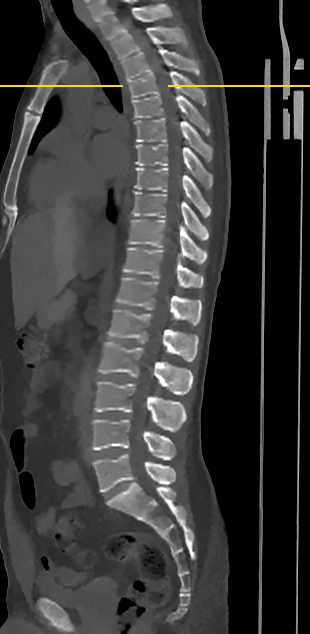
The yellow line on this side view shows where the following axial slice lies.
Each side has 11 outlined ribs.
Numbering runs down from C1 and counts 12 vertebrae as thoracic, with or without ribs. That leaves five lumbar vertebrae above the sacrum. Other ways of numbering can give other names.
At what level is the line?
The slice is at T4.
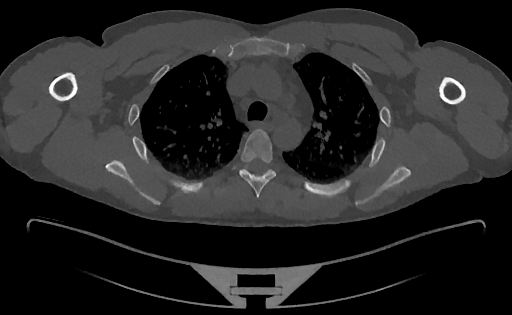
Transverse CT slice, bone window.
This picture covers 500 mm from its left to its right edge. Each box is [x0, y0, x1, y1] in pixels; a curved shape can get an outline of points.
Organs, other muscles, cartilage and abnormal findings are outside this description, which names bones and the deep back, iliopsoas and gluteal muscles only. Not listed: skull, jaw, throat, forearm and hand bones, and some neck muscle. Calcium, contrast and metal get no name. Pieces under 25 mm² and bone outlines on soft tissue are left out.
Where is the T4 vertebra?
At [239, 130, 272, 163] and outline 239,171 261,179 264,178 265,174 273,171 275,175 261,188 258,199 253,188 239,175.
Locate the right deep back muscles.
At [217, 179, 253, 205].
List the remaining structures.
Right 4th rib: [132, 137, 148, 162]
Right 2nd rib: [151, 65, 168, 84]
Right humerus: [47, 71, 77, 101]
Sternum: [228, 37, 290, 57]
Left 2nd rib: [352, 63, 371, 84]
Left 5th rib: [296, 177, 350, 195]
Left scapula: outline 399,167 406,167 410,171 410,175 404,181 398,186 384,190 380,195 373,196 361,206 356,204 359,200 372,196
Right scapula: outline 112,161 122,162 132,183 147,196 158,200 158,204 153,204 144,198 125,179 107,172 106,165
Left 3rd rib: [380, 106, 390, 127]
Left 4th rib: [369, 140, 384, 167]
Right 5th rib: [174, 176, 220, 192] and [224, 161, 240, 175]
Left deep back muscles: [263, 180, 297, 207]
Right 3rd rib: [129, 105, 139, 125]
Left humerus: [439, 76, 466, 104]